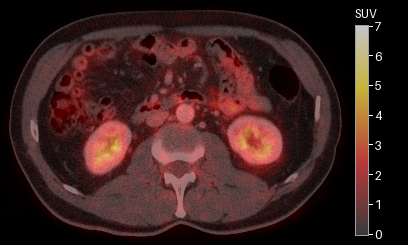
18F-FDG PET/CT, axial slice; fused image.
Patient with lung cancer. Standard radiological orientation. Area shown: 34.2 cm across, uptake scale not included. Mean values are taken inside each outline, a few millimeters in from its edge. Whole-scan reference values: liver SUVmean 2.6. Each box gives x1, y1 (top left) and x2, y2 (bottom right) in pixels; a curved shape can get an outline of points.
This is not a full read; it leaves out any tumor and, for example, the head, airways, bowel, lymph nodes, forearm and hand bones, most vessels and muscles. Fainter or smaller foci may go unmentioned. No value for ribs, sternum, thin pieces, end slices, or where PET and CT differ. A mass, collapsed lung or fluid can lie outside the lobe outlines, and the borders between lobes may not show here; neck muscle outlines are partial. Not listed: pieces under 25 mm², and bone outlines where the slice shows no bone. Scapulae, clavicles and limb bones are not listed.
Abdominal level.
Anatomy and uptake:
Left kidney: x1=228 y1=115 x2=281 y2=163; SUVmean 2.7, similar to the liver
Right kidney: x1=83 y1=121 x2=130 y2=173; SUVmean 2.8, similar to the liver
Aorta: x1=176 y1=104 x2=193 y2=122; SUVmean 1.9, below the liver
Inferior vena cava: x1=146 y1=111 x2=167 y2=125
Left deep back muscles: x1=186 y1=181 x2=262 y2=219; SUVmean 0.7
Right deep back muscles: x1=91 y1=186 x2=175 y2=222; SUVmean 0.7
Left psoas: x1=205 y1=134 x2=230 y2=171; SUVmean 0.7
Right psoas: x1=130 y1=141 x2=152 y2=176; SUVmean 0.7
Vertebra: outline 156,143 162,153 166,155 192,155 200,149 202,154 193,160 174,159 169,162 160,162 151,151 and outline 165,174 176,178 186,174 195,175 195,179 185,184 182,192 181,205 184,216 176,214 176,191 172,183 165,182
Right ribs: x1=31 y1=119 x2=38 y2=139 and x1=64 y1=184 x2=77 y2=193
Left ribs: x1=314 y1=98 x2=320 y2=118 and x1=287 y1=174 x2=296 y2=180
On PET there is increased uptake at x1=111 y1=143 x2=117 y2=149, in or next to the right kidney (peak SUV 4.7 in this picture).